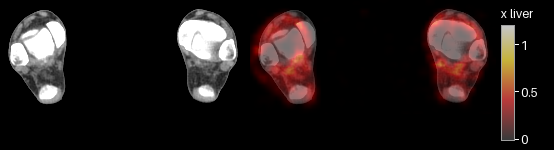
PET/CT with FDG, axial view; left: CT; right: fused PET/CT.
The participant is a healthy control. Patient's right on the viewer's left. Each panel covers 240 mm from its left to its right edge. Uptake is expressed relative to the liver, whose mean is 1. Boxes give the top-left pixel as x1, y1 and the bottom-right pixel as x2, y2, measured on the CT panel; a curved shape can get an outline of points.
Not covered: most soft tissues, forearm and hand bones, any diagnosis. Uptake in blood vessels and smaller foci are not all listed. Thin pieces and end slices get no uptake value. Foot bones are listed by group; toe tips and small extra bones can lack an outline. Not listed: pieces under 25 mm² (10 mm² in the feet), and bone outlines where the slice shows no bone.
The slice passes through the ankles or feet.
Outlined structures:
- Left fibula: x1=218 y1=39 x2=235 y2=60; mean uptake 0.2 times the liver's
- Right fibula: x1=11 y1=42 x2=28 y2=65; mean uptake 0.1 times the liver's
- Left tibia: x1=179 y1=20 x2=226 y2=50 and x1=198 y1=48 x2=217 y2=60; mean uptake 0.1 times the liver's
- Right tibia: x1=45 y1=21 x2=64 y2=47 and x1=20 y1=29 x2=34 y2=40; mean uptake 0.3 times the liver's
- Left tarsal bones: x1=191 y1=31 x2=217 y2=56 and x1=199 y1=87 x2=212 y2=96
- Right tarsal bones: x1=21 y1=25 x2=57 y2=63 and x1=40 y1=85 x2=56 y2=99; mean uptake 0.1 times the liver's